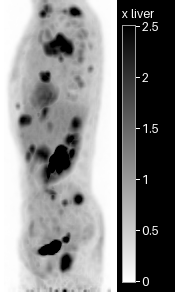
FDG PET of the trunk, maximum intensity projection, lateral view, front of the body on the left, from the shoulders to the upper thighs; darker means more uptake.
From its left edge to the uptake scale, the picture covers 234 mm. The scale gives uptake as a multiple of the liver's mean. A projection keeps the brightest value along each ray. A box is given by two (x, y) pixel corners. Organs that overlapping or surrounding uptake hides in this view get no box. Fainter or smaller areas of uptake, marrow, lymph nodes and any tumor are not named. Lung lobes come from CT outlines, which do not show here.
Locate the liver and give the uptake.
At (16, 99)-(88, 165); around 1.2 on the scale as projected.
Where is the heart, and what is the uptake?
At (17, 64)-(62, 115); up to 2.0 x liver.
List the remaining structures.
Bladder: (35, 239)-(62, 257); peak above the display maximum of 2.5 x liver
Kidney region: (39, 135)-(80, 187); peak above the display maximum of 2.5 x liver
Focal uptake at the level of the pelvis, at (73, 194)-(82, 205): peak above the display maximum of 2.5 x liver. A focus of increased uptake lies at the level of the lower neck or upper chest, at (68, 6)-(82, 17); peak above the display maximum of 2.5 x liver. There is a focus of increased uptake at the level of the pelvis (peak above the display maximum of 2.5 x liver), at (60, 254)-(71, 270). An area of increased uptake lies at the level of the chest, covering (42, 32)-(74, 62); peak above the display maximum of 2.5 x liver. Focal uptake at the level of the chest, at (38, 70)-(50, 83): peak above the display maximum of 2.5 x liver. There is a focus of increased uptake at the level of the abdomen (peak above the display maximum of 2.5 x liver), at (19, 116)-(29, 124).
Further areas of uptake project over the abdomen or pelvis at (61, 234)-(69, 242); peak above the display maximum of 2.5 x liver.